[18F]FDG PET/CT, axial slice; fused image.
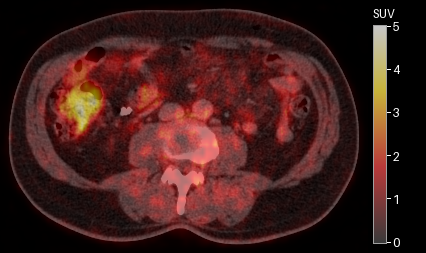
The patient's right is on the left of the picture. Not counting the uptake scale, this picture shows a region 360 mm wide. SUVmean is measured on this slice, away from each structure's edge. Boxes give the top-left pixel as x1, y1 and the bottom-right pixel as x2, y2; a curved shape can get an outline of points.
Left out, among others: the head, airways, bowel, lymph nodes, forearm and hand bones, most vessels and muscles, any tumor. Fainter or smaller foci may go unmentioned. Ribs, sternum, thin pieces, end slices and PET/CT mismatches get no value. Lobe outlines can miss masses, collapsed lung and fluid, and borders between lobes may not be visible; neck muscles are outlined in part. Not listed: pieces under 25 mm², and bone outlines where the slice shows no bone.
Abdominal level.
Structures:
- Aorta: x1=191 y1=99 x2=212 y2=118; mean SUV 1.6
- IVC: x1=159 y1=103 x2=183 y2=119; mean SUV 1.2
- Left paraspinal muscles: x1=188 y1=180 x2=250 y2=222; mean SUV 1.1
- Right paraspinal muscles: x1=121 y1=180 x2=175 y2=219; mean SUV 0.9
- Left psoas muscle: x1=216 y1=128 x2=244 y2=168; mean SUV 1.1
- Right psoas muscle: x1=128 y1=123 x2=161 y2=167; mean SUV 1.0
- Vertebrae (parts of two levels): x1=181 y1=128 x2=218 y2=162 and x1=162 y1=168 x2=170 y2=181 and outline 174,169 184,177 195,173 198,180 197,184 191,182 187,186 181,213 178,212 178,185 175,182 168,182 and x1=199 y1=174 x2=203 y2=181
There is increased uptake outside the named organs at x1=75 y1=101 x2=84 y2=118 (SUV up to 4.7 here).